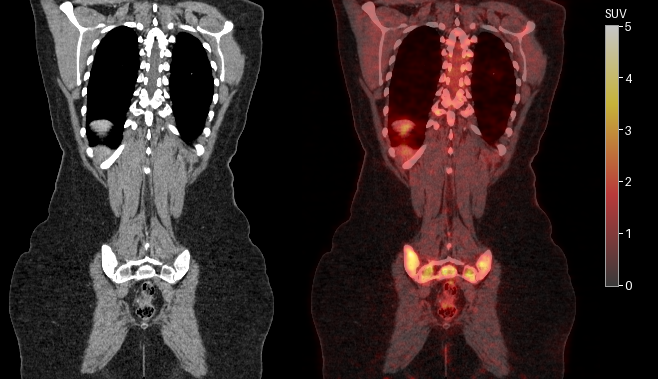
PET/CT with FDG, coronal reformat; left: CT; right: fused PET/CT.
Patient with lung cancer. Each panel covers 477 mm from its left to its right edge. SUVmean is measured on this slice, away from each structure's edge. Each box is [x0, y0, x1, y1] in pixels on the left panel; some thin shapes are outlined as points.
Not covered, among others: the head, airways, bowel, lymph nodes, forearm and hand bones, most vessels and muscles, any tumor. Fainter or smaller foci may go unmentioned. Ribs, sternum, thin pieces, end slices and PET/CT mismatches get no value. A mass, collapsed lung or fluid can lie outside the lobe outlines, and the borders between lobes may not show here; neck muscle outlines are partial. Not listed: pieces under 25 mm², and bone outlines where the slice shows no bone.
The plane lies in the back part of the trunk.
The liver is at [94, 145, 109, 157] and [100, 137, 103, 141]. Left lower lobe [169, 44, 212, 143]: SUVmean 0.5. The right lower lobe is at [86, 49, 139, 146] and [88, 134, 94, 142], SUVmean 0.5. Left upper lobe: [175, 32, 203, 47]. Right upper lobe, [95, 26, 137, 55], SUVmean 0.3. Left deep back muscles [149, 117, 184, 258] and [158, 6, 174, 29]: SUVmean 0.7. Right deep back muscles, [109, 117, 146, 259] and [133, 6, 151, 29], SUVmean 0.7. Left gluteus maximus, [162, 263, 205, 372], SUVmean 0.5. Right gluteus maximus, [82, 253, 123, 370], SUVmean 0.5. The left ilium is at [173, 250, 189, 279], SUVmean 2.6. Right ilium [101, 244, 116, 279]: SUVmean 3.1. The sacrum is at [115, 256, 161, 282] and [161, 265, 174, 282], SUVmean 3.0. The left scapula is at outline 225,22 230,22 231,27 230,30 219,37 218,41 223,67 221,80 222,63 216,38 212,34 198,30 198,28 215,33 222,30. The right scapula is at outline 65,1 69,1 71,4 73,15 81,26 94,27 99,23 103,26 98,26 92,30 89,29 81,34 78,51 78,75 80,79 78,84 76,59 79,31 67,14 60,8 60,5, SUVmean 1.1. Vertebrae (parts of 12 levels): [153, 4, 156, 10] and [152, 18, 157, 25] and [137, 22, 142, 29] and [167, 22, 172, 28] and [147, 27, 164, 36] and [157, 36, 166, 46] and [144, 37, 152, 45] and [145, 47, 149, 56] and [159, 50, 162, 56] and [145, 63, 148, 70] and [159, 65, 161, 71] and [144, 77, 146, 83] and [157, 78, 160, 85] and [139, 89, 147, 106] and [151, 89, 163, 107] and [133, 109, 152, 125] and [158, 110, 166, 116] and [131, 121, 136, 129] and [147, 129, 149, 138] and [147, 147, 149, 153] and [144, 167, 149, 172]. The right ribs are at [125, 22, 134, 26] and [101, 26, 111, 31] and [138, 37, 143, 41] and [91, 40, 97, 48] and [139, 49, 144, 55] and [86, 56, 91, 64] and [140, 60, 144, 68] and [84, 72, 88, 79] and [137, 73, 143, 81] and [82, 87, 85, 95] and [134, 88, 139, 95] and [130, 102, 135, 110] and [81, 106, 84, 115] and [124, 119, 131, 126] and [81, 128, 83, 136] and outline 123,144 116,158 106,168 101,168 100,164 110,159 118,147 and [86, 147, 91, 157]. Left ribs at [180, 24, 195, 30] and [168, 36, 174, 41] and [204, 42, 209, 51] and [164, 49, 170, 56] and [211, 61, 215, 70] and [163, 61, 168, 70] and [162, 76, 167, 84] and [214, 78, 218, 85] and [163, 90, 168, 97] and [213, 94, 217, 103] and [164, 104, 171, 114] and [208, 111, 212, 120] and [169, 124, 177, 133] and [204, 128, 209, 136] and [196, 145, 203, 155].